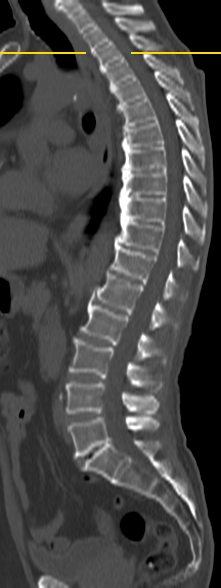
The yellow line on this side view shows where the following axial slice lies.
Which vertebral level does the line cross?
The line runs through the body of T3.
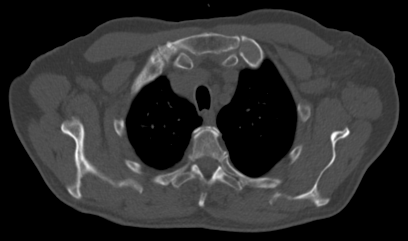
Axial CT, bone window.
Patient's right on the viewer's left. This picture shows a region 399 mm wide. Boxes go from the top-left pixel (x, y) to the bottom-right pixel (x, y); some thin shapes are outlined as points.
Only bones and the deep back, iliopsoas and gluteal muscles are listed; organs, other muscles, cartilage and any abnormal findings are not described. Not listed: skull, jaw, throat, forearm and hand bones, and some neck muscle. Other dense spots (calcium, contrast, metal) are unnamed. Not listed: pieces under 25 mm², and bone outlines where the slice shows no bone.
| Structure | Location |
|---|---|
| part of T2 | (195, 128) to (203, 132) |
| T3 | (192, 130) to (223, 159) and (198, 190) to (206, 205) |
| part of T4 | (210, 167) to (241, 190) and (172, 165) to (201, 187) |
| left rib 1 | (245, 38) to (264, 67) |
| left rib 2 | (297, 105) to (310, 121) |
| left rib 3 | (289, 146) to (301, 164) |
| left rib 4 | outline (226, 153) (229, 164) (247, 178) (264, 179) (265, 177) (279, 182) (274, 187) (254, 187) (250, 183) (244, 184) (238, 177) (227, 171) (223, 160) |
| right rib 1 | outline (158, 48) (165, 48) (160, 73) (132, 94) (135, 80) |
| right rib 2 | (114, 120) to (123, 136) |
| right rib 3 | (126, 160) to (140, 173) |
| right rib 4 | (154, 157) to (189, 184) |
| sternum | (179, 33) to (238, 55) |
| left clavicle | (222, 53) to (238, 65) |
| right clavicle | (170, 52) to (192, 69) |
| left scapula | outline (345, 127) (349, 133) (336, 142) (335, 158) (318, 183) (320, 194) (328, 201) (316, 205) (309, 199) (278, 197) (271, 205) (268, 198) (274, 191) (293, 197) (313, 185) (331, 158) (330, 134) |
| right scapula | outline (73, 116) (84, 125) (88, 158) (112, 180) (129, 177) (137, 181) (141, 193) (130, 186) (113, 187) (107, 181) (87, 174) (81, 180) (81, 198) (70, 194) (67, 186) (75, 179) (75, 143) (60, 127) |
| left paraspinal muscles | (209, 185) to (239, 207) |
| right paraspinal muscles | (169, 182) to (199, 205) |